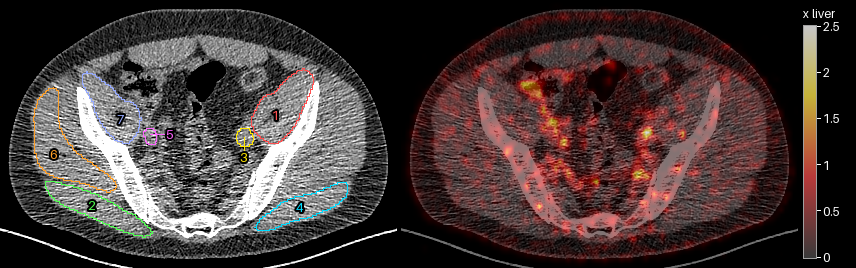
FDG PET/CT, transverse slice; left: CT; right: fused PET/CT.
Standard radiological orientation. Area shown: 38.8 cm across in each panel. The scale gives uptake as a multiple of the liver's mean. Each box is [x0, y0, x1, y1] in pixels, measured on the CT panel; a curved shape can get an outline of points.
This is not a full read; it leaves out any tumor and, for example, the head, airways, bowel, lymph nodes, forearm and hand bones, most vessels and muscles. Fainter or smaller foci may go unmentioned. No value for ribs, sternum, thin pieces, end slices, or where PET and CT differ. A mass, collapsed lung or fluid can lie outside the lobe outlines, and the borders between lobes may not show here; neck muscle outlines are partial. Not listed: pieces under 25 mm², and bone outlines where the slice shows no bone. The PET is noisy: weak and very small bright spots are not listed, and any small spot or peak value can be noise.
Pelvis.
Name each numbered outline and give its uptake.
1: left iliopsoas muscle, about 0.3 x liver
2: right gluteus maximus, about 0.2 x liver
3: left external iliac vein, about 1.3 x liver
4: left gluteus maximus, about 0.2 x liver
5: right external iliac vein
6: right gluteus medius, about 0.3 x liver
7: right iliopsoas muscle, about 0.2 x liver
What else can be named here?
Left external iliac artery: [242, 119, 250, 127]
Right external iliac artery: [143, 116, 150, 126]
Left gluteus medius: [293, 85, 361, 186]; about 0.2 x liver
Left gluteus minimus: [305, 84, 338, 152]; about 0.2 x liver
Right gluteus minimus: outline 63,84 72,88 76,120 87,140 101,154 101,161 79,149 63,129 60,118; about 0.3 x liver
Left iliac bone: outline 316,79 319,84 318,107 312,133 290,158 269,203 256,217 250,218 248,205 257,167 271,145 281,142 296,126; about 0.3 x liver
Right iliac bone: outline 77,85 84,88 98,124 114,141 127,148 138,168 149,199 142,217 123,197 105,154 89,140 80,126; about 0.4 x liver
Sacrum: outline 253,173 255,178 247,201 249,215 238,226 222,227 212,237 204,233 183,237 176,230 148,221 150,198 145,185 159,212 170,221 207,211 222,222 236,209; about 0.5 x liver